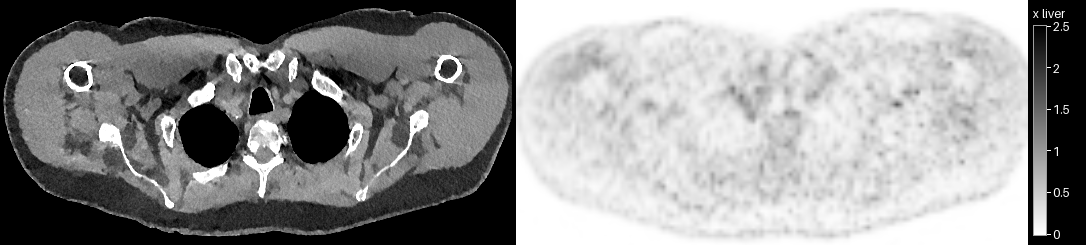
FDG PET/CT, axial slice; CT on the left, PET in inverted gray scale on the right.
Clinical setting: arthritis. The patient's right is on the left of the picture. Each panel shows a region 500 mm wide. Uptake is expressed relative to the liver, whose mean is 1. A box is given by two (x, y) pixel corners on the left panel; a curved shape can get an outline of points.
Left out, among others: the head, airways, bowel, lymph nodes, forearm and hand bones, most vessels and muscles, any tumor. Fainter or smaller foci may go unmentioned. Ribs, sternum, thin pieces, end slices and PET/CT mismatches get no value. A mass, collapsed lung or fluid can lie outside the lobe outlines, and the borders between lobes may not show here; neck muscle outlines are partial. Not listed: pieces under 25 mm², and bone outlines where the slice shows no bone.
Level of the thoracic inlet.
| Structure | Location | Uptake |
|---|---|---|
| left upper lobe | (287, 90)-(350, 164) | mean uptake 0.2 times the liver's |
| right upper lobe | (176, 102)-(238, 167) | mean uptake 0.2 times the liver's |
| left thyroid lobe | (273, 90)-(277, 95) | - |
| left deep back muscles | (269, 167)-(299, 193) | mean uptake 0.4 times the liver's |
| right deep back muscles | (224, 167)-(257, 195) | mean uptake 0.5 times the liver's |
| left clavicle | (290, 58)-(297, 78) | - |
| right clavicle | (227, 55)-(241, 80) | - |
| left humerus | (436, 53)-(463, 81) | mean uptake 0.2 times the liver's |
| right humerus | (64, 61)-(91, 91) | mean uptake 0.3 times the liver's |
| left scapula | outline (421, 110) (427, 113) (426, 126) (413, 135) (406, 154) (381, 172) (367, 188) (366, 198) (359, 200) (359, 191) (404, 152) (410, 140) (411, 116) | mean uptake 0.6 times the liver's |
| right scapula | outline (103, 124) (117, 128) (123, 152) (132, 169) (162, 188) (172, 202) (171, 207) (166, 206) (163, 193) (154, 184) (133, 174) (119, 147) (100, 140) | mean uptake 0.5 times the liver's |
| sternum | (269, 50)-(287, 66) and (240, 52)-(257, 68) | - |
| vertebra | (247, 122)-(280, 152) and outline (275, 158) (281, 158) (281, 163) (269, 170) (264, 182) (263, 197) (259, 197) (261, 178) (257, 170) (245, 164) (244, 159) (254, 161) (258, 165) (266, 165) | mean uptake 0.6 times the liver's |
| right ribs | (188, 82)-(214, 105) and (161, 116)-(174, 145) and (194, 165)-(228, 181) | - |
| left ribs | (312, 70)-(342, 101) and (346, 123)-(362, 155) | - |